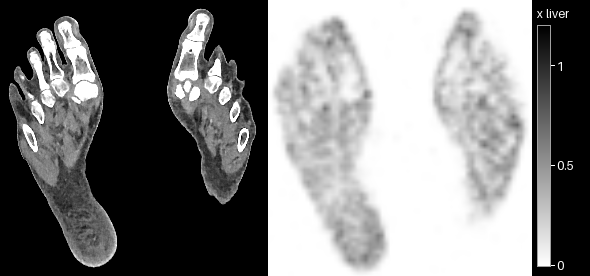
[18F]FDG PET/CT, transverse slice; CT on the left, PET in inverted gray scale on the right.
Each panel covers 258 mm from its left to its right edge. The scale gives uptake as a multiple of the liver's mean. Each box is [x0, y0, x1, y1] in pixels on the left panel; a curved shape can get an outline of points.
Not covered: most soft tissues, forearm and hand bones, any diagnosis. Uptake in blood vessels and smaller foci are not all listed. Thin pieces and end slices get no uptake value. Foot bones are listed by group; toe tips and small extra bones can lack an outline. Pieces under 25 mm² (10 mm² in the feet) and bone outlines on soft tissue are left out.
The slice passes through the ankles or feet.
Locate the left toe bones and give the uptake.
At [176, 32, 203, 77] and [191, 15, 207, 35] and [210, 56, 220, 75]; mean uptake 0.1 times the liver's.
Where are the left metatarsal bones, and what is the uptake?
At [176, 76, 200, 98] and [205, 76, 230, 104] and [237, 127, 249, 152] and [230, 102, 239, 121]; mean uptake 0.2 times the liver's.
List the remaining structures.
Right metatarsal bones: [72, 79, 97, 103] and [42, 78, 67, 107] and [22, 124, 38, 152] and [32, 101, 43, 123]; mean uptake 0.1 times the liver's
Right toe bones: [59, 22, 94, 80] and [41, 32, 54, 60] and [32, 51, 47, 87] and [50, 62, 63, 78] and [29, 93, 32, 97]; mean uptake 0.1 times the liver's